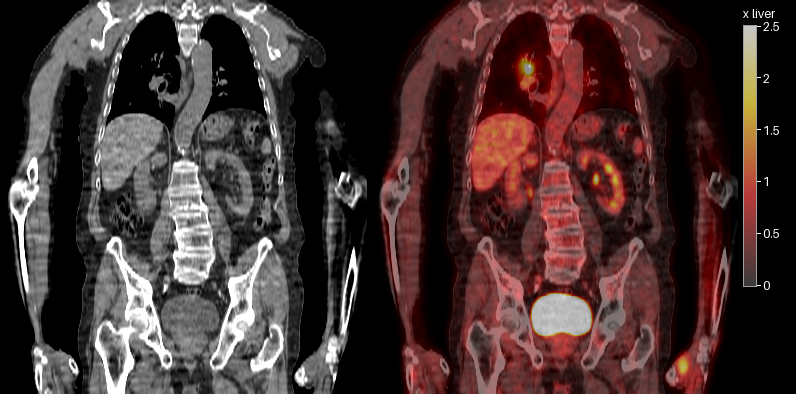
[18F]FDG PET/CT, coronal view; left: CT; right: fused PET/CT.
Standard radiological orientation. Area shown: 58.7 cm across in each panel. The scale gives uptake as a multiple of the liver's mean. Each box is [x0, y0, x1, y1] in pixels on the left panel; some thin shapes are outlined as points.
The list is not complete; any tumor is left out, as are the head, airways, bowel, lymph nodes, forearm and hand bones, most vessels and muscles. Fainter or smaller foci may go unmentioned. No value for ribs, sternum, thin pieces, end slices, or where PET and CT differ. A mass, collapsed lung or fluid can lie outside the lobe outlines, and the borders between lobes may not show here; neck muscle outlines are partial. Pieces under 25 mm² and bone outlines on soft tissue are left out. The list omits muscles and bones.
The plane lies in the middle of the trunk.
Outlined structures:
Urinary bladder: [162, 300, 217, 330]; peak above 2.5 times the liver's mean, the top of the scale
Left kidney: outline 212,147 215,150 223,150 224,153 234,153 235,156 241,159 242,165 248,172 251,181 252,205 247,215 237,215 226,202 226,194 235,203 242,202 242,184 240,183 237,169 230,162 227,162 226,158 216,158 214,168 207,168 205,153 207,150 211,150; mean uptake 1.0 times the liver's
Right kidney: [133, 153, 166, 212]; mean uptake 0.9 times the liver's
Liver: [100, 113, 162, 190]; here 1.0 times the whole liver's mean
Left lower lobe: [203, 56, 265, 118]; mean uptake 0.3 times the liver's
Right lower lobe: [107, 88, 174, 127] and [166, 66, 179, 93]; mean uptake 0.3 times the liver's
Right middle lobe: [114, 78, 148, 96]
Left upper lobe: [201, 16, 256, 77]; mean uptake 0.2 times the liver's
Right upper lobe: [119, 13, 178, 80]; mean uptake 0.3 times the liver's outside the focus
Spleen: [261, 138, 271, 152]
Stomach: [200, 113, 232, 140]; mean uptake 0.6 times the liver's
Aorta: [174, 41, 211, 149]; mean uptake 0.7 times the liver's
Increased uptake in or close to the left kidney lies at [223, 175, 226, 180]; peak above 2.5 times the liver's mean, the top of the scale.
There is a focus of increased uptake at the edge of the right upper lobe (peak above 2.5 times the liver's mean, the top of the scale), at [149, 59, 162, 77].